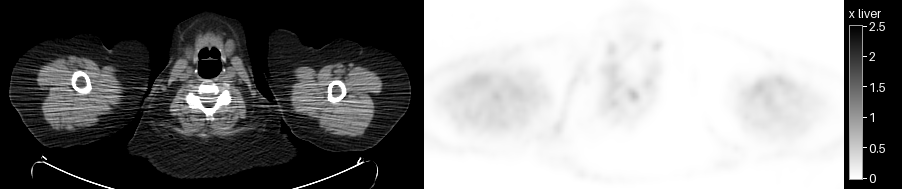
18F-FDG PET/CT, axial slice; left: CT; right: PET, darker meaning more uptake.
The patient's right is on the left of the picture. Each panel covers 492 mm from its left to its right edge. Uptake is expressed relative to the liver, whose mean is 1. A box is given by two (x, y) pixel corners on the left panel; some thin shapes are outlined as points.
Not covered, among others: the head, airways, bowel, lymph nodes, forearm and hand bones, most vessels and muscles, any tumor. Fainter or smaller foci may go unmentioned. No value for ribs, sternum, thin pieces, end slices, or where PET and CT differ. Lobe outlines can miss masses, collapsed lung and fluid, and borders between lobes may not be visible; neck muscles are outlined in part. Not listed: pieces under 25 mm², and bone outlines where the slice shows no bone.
Middle of the neck.
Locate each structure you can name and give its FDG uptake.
The left humerus is at (328, 80)-(346, 102), mean uptake 0.4 times the liver's. Right humerus, (71, 71)-(90, 92), mean uptake 0.4 times the liver's. Cervical vertebrae (parts of two levels) at (199, 80)-(217, 92) and outline (224, 91) (228, 93) (229, 101) (221, 104) (212, 113) (212, 119) (206, 119) (206, 114) (200, 108) (190, 107) (186, 99) (190, 93) (198, 98) (204, 108) (213, 108).